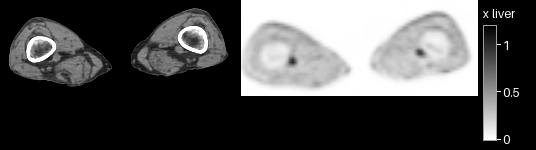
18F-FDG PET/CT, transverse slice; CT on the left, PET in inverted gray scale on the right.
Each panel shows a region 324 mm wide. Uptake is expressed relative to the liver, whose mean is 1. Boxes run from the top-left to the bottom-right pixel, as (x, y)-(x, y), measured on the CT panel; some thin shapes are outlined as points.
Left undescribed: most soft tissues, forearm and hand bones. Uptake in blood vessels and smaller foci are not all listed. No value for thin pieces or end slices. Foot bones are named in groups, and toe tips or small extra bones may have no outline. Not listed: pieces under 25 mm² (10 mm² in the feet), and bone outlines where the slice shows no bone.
Thigh level.
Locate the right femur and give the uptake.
At (26, 36)-(55, 62); mean uptake 0.2 times the liver's.
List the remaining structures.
Left femur: (178, 26)-(207, 53); mean uptake 0.1 times the liver's